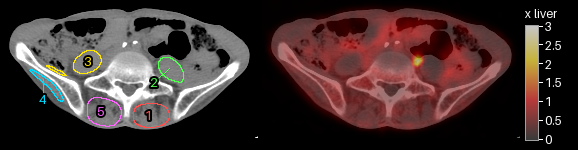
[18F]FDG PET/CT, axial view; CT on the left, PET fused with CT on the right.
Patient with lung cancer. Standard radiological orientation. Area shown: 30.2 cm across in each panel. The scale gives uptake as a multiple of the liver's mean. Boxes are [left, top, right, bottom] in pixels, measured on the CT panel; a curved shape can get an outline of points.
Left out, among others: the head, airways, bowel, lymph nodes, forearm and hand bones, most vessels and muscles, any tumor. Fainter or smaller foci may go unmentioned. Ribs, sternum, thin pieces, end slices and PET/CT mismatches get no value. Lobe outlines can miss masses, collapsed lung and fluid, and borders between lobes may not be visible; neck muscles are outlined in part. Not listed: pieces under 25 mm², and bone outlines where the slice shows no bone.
Lower abdomen, at the iliac crests.
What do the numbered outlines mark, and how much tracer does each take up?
1: left deep back muscles, mean uptake 0.4 times the liver's
2: left psoas, mean uptake 0.3 times the liver's
3: right psoas and iliacus, mean uptake 0.3 times the liver's
4: right gluteus medius
5: right deep back muscles, mean uptake 0.5 times the liver's
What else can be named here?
Left common iliac artery: [132, 40, 139, 48]
Right common iliac artery: [120, 41, 126, 46]
Left iliac vein: [126, 47, 137, 50]
Right iliac vein: [103, 53, 111, 62]
Left ilium: outline 236,61 238,66 231,77 202,94 183,115 177,119 174,117 175,104 182,91 213,81; mean uptake 0.5 times the liver's
Right ilium: outline 20,42 40,65 77,84 83,103 80,115 70,107 54,82 16,56 16,45; mean uptake 0.7 times the liver's
Vertebra: outline 113,62 147,67 159,82 170,86 171,91 154,96 142,94 130,105 125,116 122,101 85,84 87,79 105,72; mean uptake 0.7 times the liver's
Further areas of uptake in the abdomen or pelvis: [153, 57, 158, 64]; peak uptake 2.8 times the liver's mean.